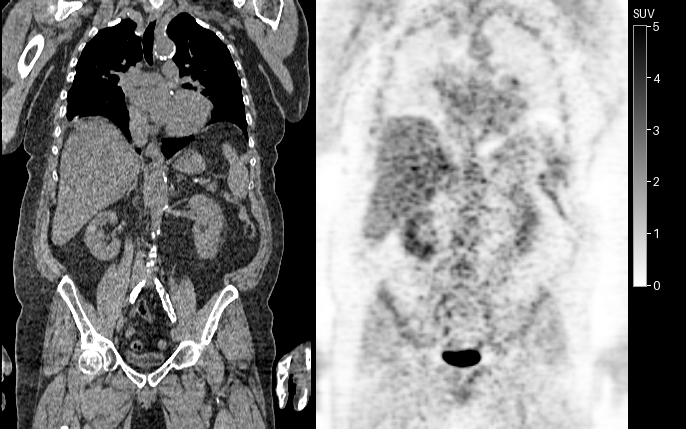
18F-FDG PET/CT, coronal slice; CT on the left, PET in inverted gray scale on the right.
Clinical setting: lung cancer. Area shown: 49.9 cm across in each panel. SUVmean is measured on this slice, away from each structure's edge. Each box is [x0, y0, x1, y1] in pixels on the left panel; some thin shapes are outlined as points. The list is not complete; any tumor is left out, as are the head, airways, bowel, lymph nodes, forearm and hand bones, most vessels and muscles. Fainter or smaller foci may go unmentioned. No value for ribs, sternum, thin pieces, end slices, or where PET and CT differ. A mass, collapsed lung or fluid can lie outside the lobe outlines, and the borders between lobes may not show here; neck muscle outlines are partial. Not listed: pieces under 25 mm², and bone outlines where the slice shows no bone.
The plane lies in the middle of the trunk.
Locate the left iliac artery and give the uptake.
Outline 155,279 157,279 168,296 168,301 174,315 172,321 163,306 157,287 155,286; SUVmean about 1.8, below the liver.
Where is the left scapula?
At [233, 0, 244, 6].
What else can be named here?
Right atrium: [129, 107, 146, 126]; SUVmean about 1.9, below the liver
Liver: [51, 118, 139, 244]; SUVmean about 2.4
Left iliopsoas: [169, 279, 220, 338] and [206, 358, 223, 389]; SUVmean about 1.0
Left adrenal gland: [176, 174, 184, 181]
Left gluteus medius: [226, 302, 248, 349]; SUVmean about 1.3
Right femur: [79, 350, 101, 374] and [60, 425, 67, 428]; SUVmean about 0.9
Pulmonary artery: [127, 71, 158, 85] and [162, 62, 176, 76]; SUVmean about 1.4, below the liver
Left ilium, acetabulum and pubic bone: outline 226,285 232,285 235,288 236,297 223,307 209,342 199,348 199,353 192,364 182,368 171,366 166,374 152,387 148,381 149,375 171,357 171,354 181,341 190,339 197,345 200,344 205,324; SUVmean about 1.6
Right kidney: [84, 210, 119, 258]; SUVmean about 3.2, above the liver
Aorta: [149, 161, 167, 229] and [155, 37, 172, 55]; SUVmean about 1.9, below the liver
Right lower lobe: [66, 94, 130, 140] and [136, 148, 140, 153]; SUVmean about 0.5, well below the liver
Right ribs: [108, 19, 119, 25] and [89, 28, 96, 35] and [79, 43, 84, 50] and [70, 58, 76, 66] and [66, 73, 74, 81] and [61, 90, 65, 98] and [60, 107, 64, 117] and [55, 127, 59, 136] and [52, 146, 56, 154] and [52, 172, 56, 179]
Left external iliac vein: [171, 326, 179, 340]; SUVmean about 2.0, below the liver
Myocardium: outline 185,88 195,90 208,99 210,103 209,115 204,125 196,132 187,136 171,136 166,132 166,126 173,129 190,126 196,121 202,110 199,101 194,96 183,95 174,98 178,90 184,90; SUVmean about 1.6, below the liver
Left humerus: [252, 0, 282, 29]; SUVmean about 1.4
Spleen: [222, 144, 248, 198]; SUVmean about 1.8, below the liver
Right iliac artery: outline 141,281 143,281 142,286 135,294 133,301 129,301 129,296 132,290
Right iliac vein: [116, 317, 123, 331]
Inferior vena cava: [129, 116, 148, 147] and [134, 255, 142, 269]; SUVmean about 1.4, below the liver
Left atrium: [134, 86, 172, 123]; SUVmean about 2.1, similar to the liver
Stomach: [173, 150, 205, 173]; SUVmean about 1.5, below the liver
Left kidney: [188, 193, 224, 258]; SUVmean about 2.1, similar to the liver
Pancreas: [205, 182, 215, 190]
Vertebra: [149, 0, 162, 6]
Urinary bladder: [126, 352, 163, 366]; peak over SUV 5, where the scale ends
Right scapula: [54, 0, 81, 20]; SUVmean about 1.6
Left ventricle: [167, 96, 201, 128]; SUVmean about 2.1, similar to the liver
Right iliopsoas: [77, 240, 130, 336] and [69, 377, 83, 398]; SUVmean about 1.2
Left upper lobe: [167, 13, 243, 106] and [183, 84, 187, 87]; SUVmean about 0.5, well below the liver
Left gluteus minimus: [216, 309, 232, 355]; SUVmean about 1.2
Right upper lobe: [72, 19, 142, 87]; SUVmean about 0.6, well below the liver
Right gluteus medius: [43, 294, 62, 359]; SUVmean about 1.3
Right adrenal gland: [127, 178, 135, 192]
Right middle lobe: [68, 81, 121, 100]; SUVmean about 0.6, well below the liver
Left ribs: [196, 19, 208, 27] and [216, 32, 223, 38] and [227, 45, 232, 51] and [235, 62, 240, 68] and [241, 79, 245, 87] and [243, 96, 248, 104] and [246, 114, 250, 125] and [249, 137, 252, 147] and [250, 157, 254, 166] and [249, 182, 252, 186]
Portal and splenic vein: [200, 180, 209, 183]
Left lower lobe: [210, 105, 246, 136] and [161, 135, 192, 158]; SUVmean about 0.2, well below the liver
Left common iliac vein: [141, 274, 154, 287]
Right common iliac vein: [129, 272, 140, 289]; SUVmean about 1.5, below the liver
Right ilium, acetabulum and superior pubic ramus: outline 63,275 67,275 72,281 79,304 93,329 101,337 106,337 111,341 121,361 127,367 135,373 143,375 144,383 142,387 138,387 120,366 112,370 105,370 102,357 99,359 99,356 93,351 82,349 82,335 77,327 73,313 57,289; SUVmean about 1.8
Right gluteus minimus: [62, 303, 76, 349]; SUVmean about 1.4
Right humerus: [18, 36, 42, 78] and [49, 4, 54, 14]; SUVmean about 1.1
Increased uptake in or close to the right kidney lies at [91, 232, 96, 237], [97, 242, 101, 244] and [107, 245, 114, 254]; brightest of these: peak SUV 4.6 in this picture.